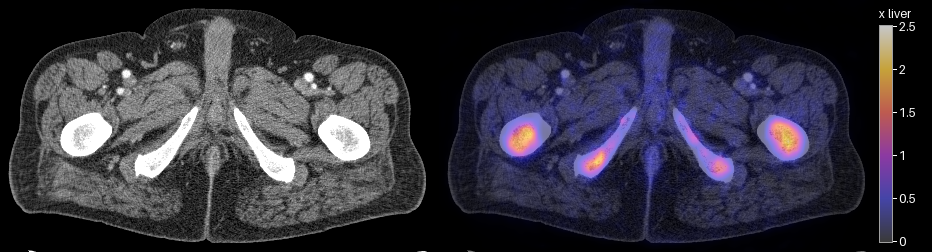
[18F]FDG PET/CT, axial view; CT on the left, PET fused with CT on the right.
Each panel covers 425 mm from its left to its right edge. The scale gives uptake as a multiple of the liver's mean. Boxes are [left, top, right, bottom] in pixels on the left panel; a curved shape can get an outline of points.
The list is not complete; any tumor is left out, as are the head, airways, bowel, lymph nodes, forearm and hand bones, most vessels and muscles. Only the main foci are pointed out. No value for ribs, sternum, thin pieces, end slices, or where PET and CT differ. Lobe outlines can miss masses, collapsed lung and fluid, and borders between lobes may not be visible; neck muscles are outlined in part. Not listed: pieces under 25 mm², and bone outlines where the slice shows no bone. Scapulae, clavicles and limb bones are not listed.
Pelvic level.
The left gluteus maximus is at [239, 172, 384, 224], mean uptake 0.1 times the liver's. The right gluteus maximus is at [44, 161, 180, 216], mean uptake 0.1 times the liver's. The left iliopsoas is at [318, 100, 335, 116]. Right iliopsoas: [100, 103, 110, 113]. The left hip bone is at outline 234,108 244,115 265,148 281,157 292,158 295,166 292,181 277,181 261,167 237,127, mean uptake 0.9 times the liver's. Right hip bone, outline 193,108 198,108 195,119 166,167 152,177 136,176 134,161 137,155 149,154 164,145, mean uptake 1.1 times the liver's.
There is also increased uptake at [346, 138, 351, 144] (peak uptake 2.2 times the liver's mean), outside the named organs.